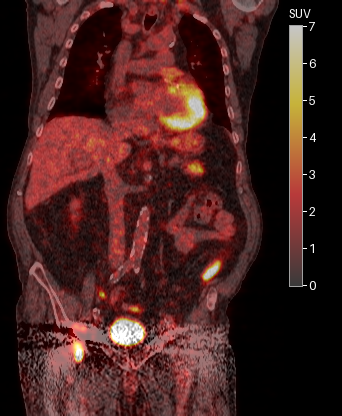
PET/CT with FDG, coronal view; fused image.
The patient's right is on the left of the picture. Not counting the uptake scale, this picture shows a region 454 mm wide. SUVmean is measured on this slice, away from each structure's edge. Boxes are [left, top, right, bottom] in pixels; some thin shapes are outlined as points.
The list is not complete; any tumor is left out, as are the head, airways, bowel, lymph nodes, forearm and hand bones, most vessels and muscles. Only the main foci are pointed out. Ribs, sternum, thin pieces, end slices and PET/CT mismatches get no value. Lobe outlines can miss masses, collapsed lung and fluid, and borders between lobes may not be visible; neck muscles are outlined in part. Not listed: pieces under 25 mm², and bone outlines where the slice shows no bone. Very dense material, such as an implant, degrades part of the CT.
The plane lies in the middle of the trunk.
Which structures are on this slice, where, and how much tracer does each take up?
On this slice:
Urinary bladder: [109, 317, 144, 346]; peak over SUV 7, where the scale ends
Right kidney: [69, 199, 79, 220]
Liver: [24, 116, 109, 209] and [114, 142, 130, 162]; SUVmean about 2.1
Left lower lobe: [227, 127, 229, 130]
Right lower lobe: [48, 97, 105, 119]; SUVmean about 0.4
Right middle lobe: [57, 62, 103, 104]; SUVmean about 0.7
Left upper lobe: [179, 15, 229, 126]; SUVmean about 0.7
Right upper lobe: [68, 7, 121, 66]; SUVmean about 0.6
Pancreas: [177, 157, 189, 166]
Stomach: [155, 131, 204, 155]; SUVmean about 2.6
Myocardium: outline 181,81 191,82 199,88 206,117 201,123 191,128 173,130 172,128 158,125 158,118 171,124 182,124 187,122 195,113 195,101 192,94 182,89 173,89 175,84; SUVmean about 5.6
Left atrium: [132, 82, 169, 115]; SUVmean about 2.1
Right atrium: [111, 105, 146, 128]; SUVmean about 1.5
Left ventricle: [159, 90, 194, 123]; SUVmean about 3.5
Aorta: [129, 206, 149, 261] and [147, 32, 174, 50]; SUVmean about 1.8
Left external iliac or femoral artery: [164, 315, 172, 325]
Left common iliac artery: [132, 262, 139, 273]
Right iliac artery: outline 126,260 133,262 131,267 115,282 109,284 108,279 110,275; SUVmean about 1.4
Right external iliac artery: [92, 307, 99, 318]
Left external iliac vein: [159, 320, 166, 325]
Right iliac vein: [95, 315, 103, 323]
Inferior vena cava: [100, 116, 132, 263]; SUVmean about 1.8
Portal and splenic vein: [169, 157, 180, 166] and [80, 154, 88, 160] and [73, 152, 76, 156]
Pulmonary artery: [127, 51, 172, 74]; SUVmean about 1.5
Right gluteus medius: [26, 285, 39, 321]; SUVmean about 0.8
Right gluteus minimus: [37, 283, 51, 323]; SUVmean about 0.7
Left iliopsoas: [183, 296, 206, 329]; SUVmean about 0.9
Right iliopsoas: [48, 275, 93, 319]; SUVmean about 1.0
Left hip bone: outline 169,332 171,334 164,341 162,348 147,357 145,363 143,361 136,368 133,368 132,358 142,360 148,355 147,345 151,339; SUVmean about 1.3
Left ilium: [206, 289, 216, 310]; SUVmean about 1.3
Right hip bone: outline 35,260 41,264 44,274 67,318 75,322 91,324 105,337 107,344 103,342 87,342 86,351 85,349 77,351 76,349 68,348 69,341 65,334 69,334 68,330 61,325 57,325 53,305 47,290 38,282 34,274 29,273 29,268; SUVmean about 1.4 outside the focus
Right pubic body: [117, 356, 128, 368]; SUVmean about 1.3
Right femur: [83, 337, 86, 342]
Left humerus: [232, 0, 262, 12]; SUVmean about 0.5
Right scapula: [56, 0, 67, 5]
Right ribs: [100, 2, 112, 6] and [80, 11, 88, 20] and [71, 24, 77, 31] and [66, 39, 72, 48] and [59, 58, 65, 66] and [55, 77, 61, 87] and [47, 97, 54, 110] and [36, 126, 42, 136] and [27, 154, 31, 164] and [17, 191, 20, 194]
Left ribs: [193, 15, 206, 21] and [213, 30, 219, 38] and [221, 49, 226, 55] and [223, 66, 227, 74] and [225, 86, 229, 95] and [228, 107, 232, 117] and [232, 133, 237, 141] and [237, 161, 240, 171]
A focus of increased uptake lies at the edge of the right hip bone, at [73, 343, 82, 361]; peak over SUV 7, where the scale ends. A focus of increased uptake lies in the chest, left of the midline, next to the pulmonary artery, at [162, 67, 180, 80]; peak SUV 4.1 in this picture. A focus of increased uptake lies in the lower neck, left of the midline, at [178, 0, 182, 5]; peak SUV 3.5 in this picture. Focal uptake in the lower neck, near the midline, at [161, 0, 164, 1]: peak SUV 3.3 in this picture.
There is increased uptake outside the named organs at [202, 262, 219, 280] and [131, 307, 138, 310] (brightest of these: peak over SUV 7, where the scale ends). Uptake is also increased at [189, 165, 202, 171] (peak SUV 5.1 in this picture).